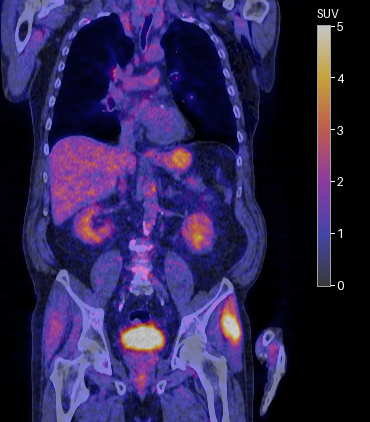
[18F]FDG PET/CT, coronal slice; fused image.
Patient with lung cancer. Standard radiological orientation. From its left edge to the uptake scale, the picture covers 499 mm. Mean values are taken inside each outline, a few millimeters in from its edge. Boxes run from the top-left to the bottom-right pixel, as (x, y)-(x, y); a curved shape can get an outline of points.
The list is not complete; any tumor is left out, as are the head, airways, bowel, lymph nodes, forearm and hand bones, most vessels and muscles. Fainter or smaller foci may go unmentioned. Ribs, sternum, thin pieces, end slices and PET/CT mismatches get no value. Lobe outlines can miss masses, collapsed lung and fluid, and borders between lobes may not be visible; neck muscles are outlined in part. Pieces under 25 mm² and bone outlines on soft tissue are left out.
The plane lies in the middle of the trunk.
On this slice:
- Left adrenal: (166, 186)-(180, 198)
- Right adrenal: (115, 182)-(125, 192)
- Bladder: (121, 326)-(164, 350); peak above the display maximum of SUV 5
- Left kidney: (181, 212)-(213, 252); mean SUV 2.6, above the liver
- Right kidney: (73, 206)-(109, 243); mean SUV 2.6, above the liver
- Liver: (49, 137)-(120, 224) and (127, 154)-(135, 172); mean SUV 2.1
- Lower lobe of the left lung: (194, 118)-(237, 151); mean SUV 0.2, well below the liver
- Lower lobe of the right lung: (49, 118)-(119, 149); mean SUV 0.3, well below the liver
- Middle lobe of the right lung: (53, 88)-(115, 121); mean SUV 0.4, well below the liver
- Upper lobe of the left lung: (161, 21)-(234, 134); mean SUV 0.4, well below the liver
- Upper lobe of the right lung: (60, 15)-(132, 93); mean SUV 0.4, well below the liver
- Pancreas: (186, 176)-(204, 190); mean SUV 1.4, below the liver
- Stomach with its contents: (150, 148)-(191, 173); mean SUV 2.7, above the liver
- Left lobe of the thyroid: (152, 2)-(162, 29); mean SUV 1.5, below the liver
- Right lobe of the thyroid: (132, 0)-(142, 27); mean SUV 1.2, below the liver
- Heart muscle: outline (167, 105) (173, 105) (182, 113) (187, 122) (187, 130) (184, 136) (176, 142) (155, 142) (147, 134) (149, 129) (157, 137) (173, 137) (180, 130) (178, 118) (166, 110); mean SUV 0.8, well below the liver
- Left atrium: (129, 99)-(164, 128); mean SUV 1.6, below the liver
- Right atrium: (121, 118)-(135, 134); mean SUV 1.4, below the liver
- Left ventricle: (151, 109)-(179, 136); mean SUV 1.3, below the liver
- Aorta: (143, 180)-(158, 233) and (144, 47)-(163, 61); mean SUV 1.5, below the liver
- Left iliac vein: (149, 276)-(168, 299); mean SUV 1.2, below the liver
- IVC: (117, 129)-(134, 179); mean SUV 1.6, below the liver
- Portal or splenic vein: (182, 180)-(185, 183)
- Pulmonary artery: (119, 69)-(158, 89); mean SUV 1.8, similar to the liver
- Left gluteus medius: (221, 294)-(239, 348); mean SUV 2.4 outside the focus
- Right gluteus medius: (43, 283)-(67, 363); mean SUV 1.5
- Left gluteus minimus: (206, 306)-(221, 352); mean SUV 1.1
- Right gluteus minimus: (59, 302)-(81, 355); mean SUV 1.4
- Left iliopsoas muscle: (165, 251)-(218, 314); mean SUV 1.0
- Right iliopsoas muscle: (70, 249)-(120, 305); mean SUV 1.0
- Left iliac bone and acetabulum: outline (223, 278) (228, 279) (231, 283) (231, 292) (220, 299) (210, 311) (203, 328) (205, 342) (186, 346) (180, 354) (184, 367) (171, 368) (171, 358) (183, 317) (193, 313) (212, 300) (218, 293); mean SUV 0.9
- Left ischiopubic ramus and ischium: (157, 379)-(165, 393)
- Right iliac bone and acetabulum: outline (59, 270) (67, 272) (70, 286) (77, 296) (93, 308) (102, 309) (101, 331) (107, 347) (111, 374) (96, 370) (94, 368) (96, 354) (88, 348) (86, 350) (80, 348) (79, 339) (82, 335) (83, 327) (82, 309) (68, 293) (63, 283) (57, 280) (56, 276); mean SUV 0.9
- Right ischiopubic ramus and ischium: (115, 381)-(125, 395)
- Sacrum: (129, 289)-(152, 295)
- Left femur: (179, 341)-(228, 421); mean SUV 0.6
- Right femur: (50, 345)-(98, 421); mean SUV 0.7
- Left humerus: (243, 0)-(268, 23); mean SUV 0.5
- Right humerus: (15, 0)-(40, 52); mean SUV 0.6
- Left scapula: (223, 0)-(233, 8); mean SUV 0.7
- Right scapula: (37, 0)-(62, 16); mean SUV 0.9
- Vertebrae (parts of two levels): (132, 246)-(150, 250) and (139, 259)-(145, 262) and (131, 266)-(149, 284)
- Right ribs: (97, 13)-(109, 16) and (79, 19)-(89, 25) and (68, 32)-(75, 38) and (62, 47)-(67, 55) and (58, 62)-(64, 70) and (54, 79)-(59, 87) and (49, 96)-(54, 106) and (46, 118)-(50, 128) and (44, 143)-(48, 153) and (43, 173)-(46, 181) and (44, 208)-(46, 215)
- Left ribs: (181, 17)-(194, 22) and (199, 24)-(208, 29) and (211, 36)-(217, 42) and (218, 51)-(224, 57) and (223, 69)-(229, 78) and (228, 86)-(234, 95) and (232, 105)-(239, 117) and (237, 131)-(241, 142) and (237, 156)-(241, 164) and (236, 186)-(240, 196)
On PET there is increased uptake at (197, 236)-(199, 239), in or next to the left kidney (SUV up to 4.3 here).
Focal uptake in the left gluteus medius, at (222, 315)-(238, 338): peak above the display maximum of SUV 5.